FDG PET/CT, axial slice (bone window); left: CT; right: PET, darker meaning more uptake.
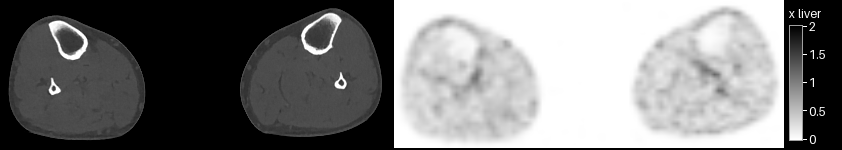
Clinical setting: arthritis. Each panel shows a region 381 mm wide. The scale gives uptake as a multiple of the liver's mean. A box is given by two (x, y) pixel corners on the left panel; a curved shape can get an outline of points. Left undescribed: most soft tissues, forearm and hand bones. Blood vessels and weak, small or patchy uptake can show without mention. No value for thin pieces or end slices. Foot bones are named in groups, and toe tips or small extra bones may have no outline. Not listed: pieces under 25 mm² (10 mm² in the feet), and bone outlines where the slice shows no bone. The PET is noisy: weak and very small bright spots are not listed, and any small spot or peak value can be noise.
Lower legs.
Outlined structures:
- Left fibula: (334, 72)-(346, 90)
- Right fibula: (48, 78)-(61, 94)
- Left tibia: (301, 12)-(342, 54); about 0.1 x liver
- Right tibia: (48, 20)-(87, 60); about 0.1 x liver